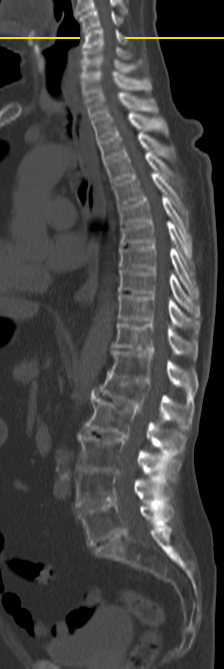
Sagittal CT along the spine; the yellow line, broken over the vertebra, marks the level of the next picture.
The line runs through the body of C4.
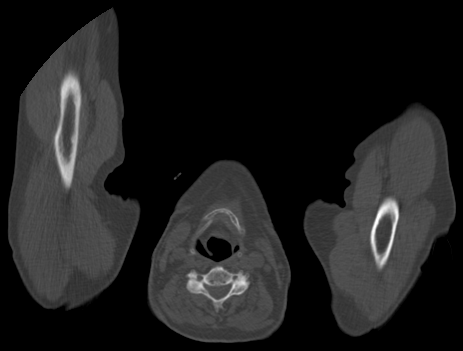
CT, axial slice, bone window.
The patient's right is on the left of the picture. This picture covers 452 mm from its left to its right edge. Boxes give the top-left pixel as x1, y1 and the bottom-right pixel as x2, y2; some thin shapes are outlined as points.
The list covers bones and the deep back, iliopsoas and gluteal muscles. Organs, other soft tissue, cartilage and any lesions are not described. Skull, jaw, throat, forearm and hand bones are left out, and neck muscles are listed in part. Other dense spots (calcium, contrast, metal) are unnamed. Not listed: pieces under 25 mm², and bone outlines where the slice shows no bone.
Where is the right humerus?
At x1=54 y1=68 x2=80 y2=190.
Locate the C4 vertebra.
At x1=186 y1=266 x2=249 y2=310.
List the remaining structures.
Left humerus: x1=370 y1=195 x2=398 y2=271